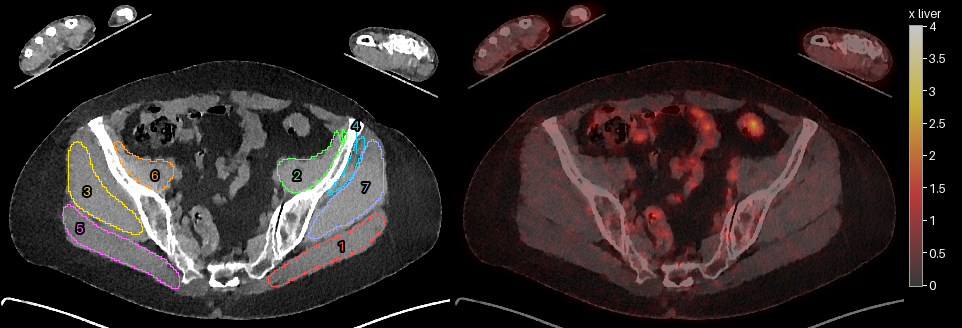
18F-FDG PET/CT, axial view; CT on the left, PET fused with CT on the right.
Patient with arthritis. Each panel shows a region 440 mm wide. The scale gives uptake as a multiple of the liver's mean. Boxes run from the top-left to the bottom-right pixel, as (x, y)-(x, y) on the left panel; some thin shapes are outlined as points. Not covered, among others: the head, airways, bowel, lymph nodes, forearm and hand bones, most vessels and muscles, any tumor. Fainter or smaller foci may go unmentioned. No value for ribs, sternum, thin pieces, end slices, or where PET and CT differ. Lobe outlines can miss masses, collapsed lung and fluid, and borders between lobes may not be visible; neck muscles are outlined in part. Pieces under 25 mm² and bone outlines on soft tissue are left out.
Pelvis.
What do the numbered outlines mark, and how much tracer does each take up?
1: left gluteus maximus, mean uptake 0.2 times the liver's
2: left iliopsoas, mean uptake 0.3 times the liver's
3: right gluteus medius, mean uptake 0.2 times the liver's
4: left gluteus minimus, mean uptake 0.2 times the liver's
5: right gluteus maximus, mean uptake 0.2 times the liver's
6: right iliopsoas, mean uptake 0.2 times the liver's
7: left gluteus medius, mean uptake 0.3 times the liver's
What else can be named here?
Right iliac artery: (167, 158)-(175, 165)
Left iliac vein: (273, 169)-(279, 181)
Right iliac vein: (173, 167)-(181, 178)
Right gluteus minimus: outline (87, 135) (95, 139) (102, 160) (129, 195) (129, 201) (108, 188) (94, 171) (85, 145); mean uptake 0.3 times the liver's
Left ilium: outline (350, 119) (360, 121) (363, 129) (353, 141) (340, 177) (316, 201) (301, 240) (279, 258) (276, 229) (282, 207) (297, 193) (315, 186) (327, 174) (344, 146); mean uptake 0.4 times the liver's
Right ilium: outline (99, 116) (119, 163) (136, 181) (164, 199) (169, 207) (173, 235) (169, 254) (148, 234) (133, 196) (110, 171) (99, 139) (88, 125) (91, 119); mean uptake 0.4 times the liver's
Sacrum: outline (276, 210) (278, 214) (273, 227) (276, 260) (272, 268) (261, 278) (250, 277) (244, 268) (240, 268) (236, 270) (236, 285) (211, 286) (208, 264) (256, 262) (267, 242) (265, 233) and (171, 236)-(201, 283); mean uptake 0.4 times the liver's
There is increased uptake outside the named organs at (296, 120)-(302, 128) (peak uptake 2.8 times the liver's mean).